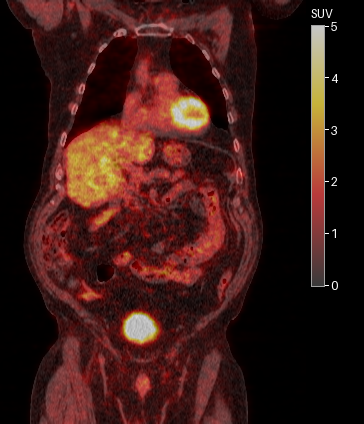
PET/CT with FDG, coronal view; fused image.
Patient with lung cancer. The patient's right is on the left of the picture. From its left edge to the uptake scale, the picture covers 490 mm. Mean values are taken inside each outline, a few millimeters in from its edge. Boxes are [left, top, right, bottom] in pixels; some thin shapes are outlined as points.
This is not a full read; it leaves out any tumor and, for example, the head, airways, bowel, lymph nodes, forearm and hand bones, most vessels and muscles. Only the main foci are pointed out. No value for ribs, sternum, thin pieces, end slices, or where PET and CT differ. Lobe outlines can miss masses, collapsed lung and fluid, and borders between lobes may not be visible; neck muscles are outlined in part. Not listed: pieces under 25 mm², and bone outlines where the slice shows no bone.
The plane lies in the middle of the trunk.
| Structure | Location | Uptake |
|---|---|---|
| bladder | [125, 317, 154, 344] | peak above the display maximum of SUV 5 |
| liver | [64, 128, 154, 205] | mean SUV 2.8 |
| lower lobe of the right lung | outline 105,116 107,117 95,123 92,127 79,132 65,143 67,135 72,129 83,128 87,124 99,120 100,118 104,118 | - |
| middle lobe of the right lung | [72, 73, 127, 128] | mean SUV 0.3, well below the liver |
| upper lobe of the left lung | [170, 39, 227, 128] | mean SUV 0.3, well below the liver |
| upper lobe of the right lung | [92, 38, 135, 80] | mean SUV 0.4, well below the liver |
| pancreas | [125, 176, 143, 209] and [145, 167, 183, 181] | mean SUV 1.5, below the liver |
| stomach with its contents | [162, 143, 190, 166] | mean SUV 1.6, below the liver |
| heart muscle | [167, 96, 209, 138] | mean SUV 3.3, above the liver |
| right atrium | [120, 90, 144, 130] | mean SUV 1.6, below the liver |
| left ventricle | [178, 103, 205, 132] | mean SUV 3.8, above the liver |
| right ventricle | [142, 83, 180, 136] | mean SUV 1.6, below the liver |
| aorta | [134, 62, 148, 87] | - |
| portal or splenic vein | outline 116,158 127,159 156,181 145,183 139,177 131,175 119,162 116,162 | mean SUV 1.8, below the liver |
| pulmonary artery | [155, 73, 176, 85] | mean SUV 1.7, below the liver |
| sternum | [135, 23, 171, 35] | - |
| right ribs | [98, 43, 106, 52] and [87, 64, 94, 72] and [79, 84, 83, 93] and [71, 105, 77, 113] and [61, 133, 66, 145] and [55, 163, 60, 175] | - |
| left ribs | [186, 34, 193, 44] and [202, 51, 208, 59] and [212, 68, 219, 78] and [222, 88, 227, 98] and [227, 113, 232, 123] and [234, 139, 238, 151] and [236, 167, 241, 181] | - |